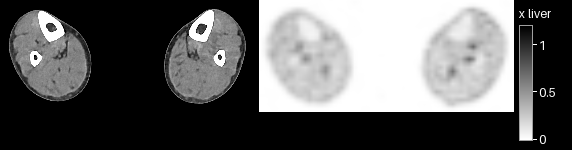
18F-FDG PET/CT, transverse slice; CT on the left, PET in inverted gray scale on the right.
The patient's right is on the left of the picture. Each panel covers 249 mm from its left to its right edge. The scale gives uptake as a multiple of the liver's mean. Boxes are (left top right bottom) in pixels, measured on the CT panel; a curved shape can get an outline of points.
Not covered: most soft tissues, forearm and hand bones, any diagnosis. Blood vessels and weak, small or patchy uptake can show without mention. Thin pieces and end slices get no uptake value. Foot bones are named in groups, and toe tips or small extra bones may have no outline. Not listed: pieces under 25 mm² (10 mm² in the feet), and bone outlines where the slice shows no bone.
The slice passes through the lower legs.
The left fibula is at (215 50 226 66). Right fibula at (30 50 42 66). Left tibia, (190 10 214 41), mean uptake 0.1 times the liver's. Right tibia (38 10 63 41): mean uptake 0.1 times the liver's.